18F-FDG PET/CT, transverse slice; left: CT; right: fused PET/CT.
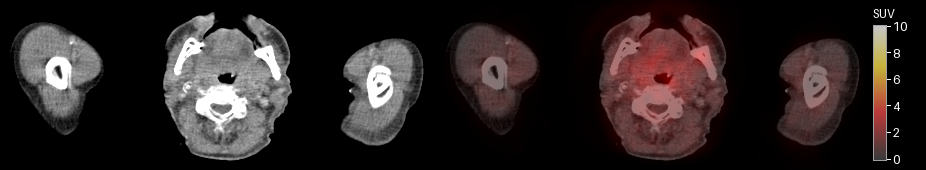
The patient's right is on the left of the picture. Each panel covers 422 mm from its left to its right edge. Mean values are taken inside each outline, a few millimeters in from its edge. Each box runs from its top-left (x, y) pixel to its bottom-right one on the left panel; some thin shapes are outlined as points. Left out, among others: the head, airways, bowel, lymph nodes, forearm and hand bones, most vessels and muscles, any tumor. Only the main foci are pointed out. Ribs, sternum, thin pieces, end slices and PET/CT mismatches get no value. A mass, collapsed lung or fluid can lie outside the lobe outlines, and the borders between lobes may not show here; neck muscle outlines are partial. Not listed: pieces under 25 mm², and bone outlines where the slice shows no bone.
Level of the upper cervical spine.
[{"structure": "left humerus", "location": "(367, 66) to (392, 107)", "uptake": "SUVmean 0.7"}, {"structure": "right humerus", "location": "(46, 56) to (70, 88)", "uptake": "SUVmean 0.5"}, {"structure": "cervical vertebra", "location": "(196, 86) to (246, 130)", "uptake": "SUVmean 1.5"}]
Focal uptake at the level of the upper neck, near the midline, next to the spine, at (224, 66) to (240, 87): peak SUV 3.3 in this picture.